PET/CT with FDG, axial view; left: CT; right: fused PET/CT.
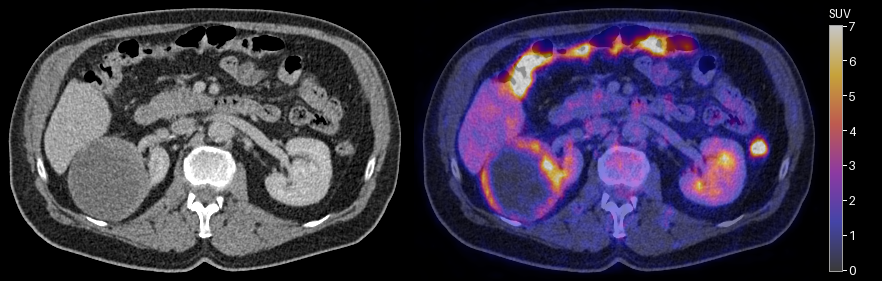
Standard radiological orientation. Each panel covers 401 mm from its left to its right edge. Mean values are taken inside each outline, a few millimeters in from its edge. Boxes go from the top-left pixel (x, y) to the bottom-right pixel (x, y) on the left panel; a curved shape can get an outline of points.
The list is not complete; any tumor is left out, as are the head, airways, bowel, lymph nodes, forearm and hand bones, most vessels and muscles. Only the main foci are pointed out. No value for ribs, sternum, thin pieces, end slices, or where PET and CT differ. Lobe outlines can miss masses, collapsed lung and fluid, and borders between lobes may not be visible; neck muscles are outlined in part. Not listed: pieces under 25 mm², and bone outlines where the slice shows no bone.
Abdomen.
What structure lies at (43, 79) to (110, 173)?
Liver, mean SUV 2.5.
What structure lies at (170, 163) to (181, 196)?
Right psoas muscle.
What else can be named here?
Right paraspinal muscles: (125, 210) to (196, 249); mean SUV 0.9
Aorta: (208, 120) to (232, 141); mean SUV 1.8, below the liver
Left ribs: (365, 159) to (373, 178) and (307, 214) to (330, 226)
IVC: (171, 117) to (195, 133); mean SUV 1.9, below the liver
Left kidney: (265, 137) to (332, 206); mean SUV 3.4, above the liver
Left paraspinal muscles: (213, 211) to (286, 252); mean SUV 0.8
Right ribs: (37, 159) to (44, 176) and (86, 217) to (105, 224)
Vertebrae (parts of two levels): (183, 147) to (235, 186) and (186, 193) to (195, 207) and (217, 196) to (222, 207) and (191, 202) to (218, 236); mean SUV 2.4
Left psoas muscle: (234, 167) to (245, 198)
Pancreas: (153, 87) to (205, 118); mean SUV 1.8, below the liver
Right kidney: (134, 147) to (169, 193); mean SUV 3.9, above the liver
On PET there is increased uptake at (280, 180) to (291, 192), (295, 151) to (320, 185) and (296, 189) to (303, 194), in or next to the left kidney (brightest of these: peak above the display maximum of SUV 7). On PET there is increased uptake at (126, 153) to (155, 191) and (152, 158) to (156, 163), in or next to the right kidney (brightest of these: peak above the display maximum of SUV 7).
There is increased uptake outside the named organs at (219, 34) to (258, 55), (149, 43) to (179, 57) and (196, 38) to (210, 54) (brightest of these: peak above the display maximum of SUV 7). Uptake is also increased at (88, 48) to (139, 99), (336, 138) to (352, 156) and (67, 170) to (78, 204) (brightest of these: peak above the display maximum of SUV 7).